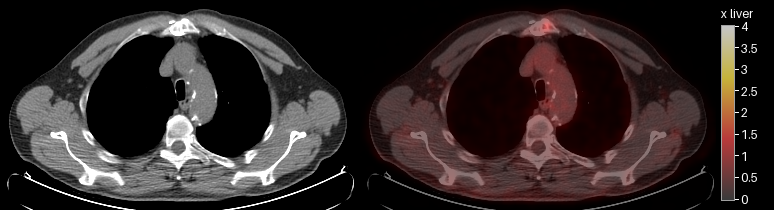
PET/CT with FDG, axial view; left: CT; right: fused PET/CT.
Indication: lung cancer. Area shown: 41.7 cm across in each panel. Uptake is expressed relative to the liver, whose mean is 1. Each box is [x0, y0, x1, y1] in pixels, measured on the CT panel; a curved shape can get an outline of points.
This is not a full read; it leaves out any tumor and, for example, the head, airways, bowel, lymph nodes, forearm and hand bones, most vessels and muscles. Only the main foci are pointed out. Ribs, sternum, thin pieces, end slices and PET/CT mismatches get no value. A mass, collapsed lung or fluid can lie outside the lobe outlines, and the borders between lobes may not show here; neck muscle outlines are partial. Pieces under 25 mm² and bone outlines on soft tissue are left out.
The slice passes through the chest.
Left lower lobe: [197, 129, 239, 156]. Left upper lobe, [199, 37, 269, 152], mean uptake 0.2 times the liver's. The right upper lobe is at [87, 37, 177, 156], mean uptake 0.2 times the liver's. The aorta is at [178, 56, 215, 124], mean uptake 0.6 times the liver's. Left deep back muscles [183, 160, 207, 180]: mean uptake 0.3 times the liver's. The right deep back muscles are at [146, 160, 174, 181], mean uptake 0.3 times the liver's. Left scapula: outline 294,130 304,132 305,135 292,143 286,155 275,166 273,181 264,184 259,176 245,175 233,182 238,171 261,171 277,161 287,149 290,134. The right scapula is at outline 59,131 65,133 68,147 77,158 91,168 116,172 122,183 107,175 97,176 90,184 82,183 82,165 70,154 63,140 51,135 52,132. The sternum is at [164, 19, 196, 35]. Vertebrae (parts of two levels) at [170, 116, 191, 130] and outline 169,123 176,123 185,133 190,131 189,144 203,155 203,161 191,157 178,168 161,156 163,150 179,156 186,148 180,139 166,145. The right ribs are at [115, 35, 134, 52] and [80, 90, 88, 111] and [84, 131, 93, 144] and [98, 151, 116, 162]. Left ribs: [226, 34, 244, 45] and [264, 125, 272, 140] and [192, 137, 198, 145] and [245, 150, 255, 162] and [214, 155, 235, 167].